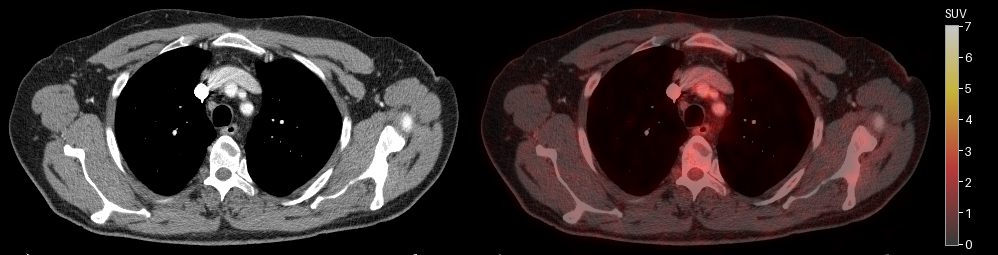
[18F]FDG PET/CT, transverse slice; left: CT; right: fused PET/CT.
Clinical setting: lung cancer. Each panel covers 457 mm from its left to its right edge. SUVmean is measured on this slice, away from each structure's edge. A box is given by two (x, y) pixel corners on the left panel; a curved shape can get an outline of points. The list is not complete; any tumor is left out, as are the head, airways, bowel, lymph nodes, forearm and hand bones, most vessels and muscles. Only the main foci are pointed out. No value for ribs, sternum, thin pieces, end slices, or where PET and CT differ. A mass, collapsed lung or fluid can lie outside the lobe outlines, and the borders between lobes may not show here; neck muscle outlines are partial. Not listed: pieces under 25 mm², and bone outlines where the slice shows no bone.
The slice passes through the chest.
On this slice:
Left upper lobe: (246, 60)-(340, 196); SUVmean 0.4
Right upper lobe: (115, 46)-(216, 194); SUVmean 0.3
Left deep back muscles: (226, 189)-(257, 216); SUVmean 0.7
Right deep back muscles: (186, 188)-(219, 218); SUVmean 0.6
Left humerus: (397, 114)-(412, 133)
Left scapula: outline (389, 126) (402, 135) (404, 144) (386, 157) (388, 179) (382, 189) (382, 204) (370, 209) (375, 184) (366, 178) (356, 180) (342, 194) (324, 198) (313, 207) (317, 198) (339, 192) (366, 170) (373, 157) (370, 157) (373, 148); SUVmean 1.2
Right scapula: outline (66, 145) (83, 150) (88, 177) (109, 201) (129, 211) (144, 209) (148, 215) (114, 212) (103, 222) (95, 221) (92, 216) (103, 208) (103, 201) (86, 179) (79, 159) (65, 153)
Sternum: (215, 32)-(260, 51)
Vertebrae (parts of two levels): (221, 135)-(237, 147) and outline (216, 143) (230, 157) (238, 155) (236, 174) (253, 189) (252, 194) (234, 185) (222, 198) (216, 187) (204, 183) (211, 175) (210, 153); SUVmean 2.1
Right ribs: (161, 42)-(179, 51) and (113, 72)-(128, 94) and (106, 128)-(120, 168)
Left ribs: (292, 54)-(322, 76) and (343, 117)-(350, 145) and (239, 161)-(249, 181) and (286, 168)-(331, 204)